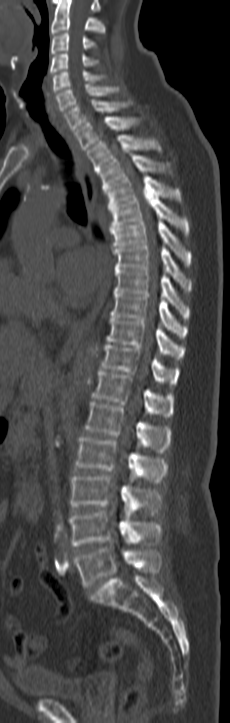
CT, curved sagittal reformat along the spine, bone window.
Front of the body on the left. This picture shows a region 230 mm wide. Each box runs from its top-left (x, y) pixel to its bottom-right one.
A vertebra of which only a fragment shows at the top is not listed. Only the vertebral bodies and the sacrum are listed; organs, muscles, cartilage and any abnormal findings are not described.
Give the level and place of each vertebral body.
The C2 vertebra is at (51, 0) to (71, 32) (only partly shown). The C3 vertebra is at (53, 36) to (68, 50). C4: (51, 54) to (66, 71). C5: (53, 72) to (68, 89). C6: (57, 91) to (74, 107). The C7 vertebra is at (66, 109) to (83, 127). T1: (77, 126) to (96, 146). T2 at (89, 144) to (109, 165). T3 at (99, 161) to (121, 183). The T4 vertebra is at (105, 181) to (133, 203). T5 at (110, 201) to (140, 223). T6 at (112, 225) to (145, 245). The T7 vertebra is at (118, 246) to (147, 268). The T8 vertebra is at (117, 273) to (147, 293). T9: (112, 296) to (146, 318). T10: (109, 321) to (143, 345). T11 at (105, 348) to (138, 372). T12 at (96, 375) to (130, 401). L1: (87, 405) to (122, 434). L2: (78, 438) to (115, 467). L3: (71, 477) to (108, 504). L4 at (70, 513) to (108, 544). L5 at (76, 549) to (115, 584). The sacrum and coccyx are at (90, 576) to (188, 710).